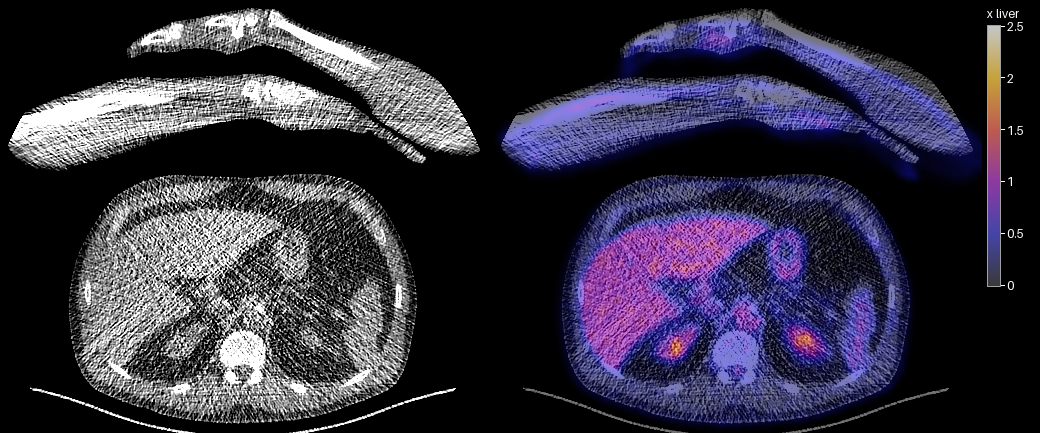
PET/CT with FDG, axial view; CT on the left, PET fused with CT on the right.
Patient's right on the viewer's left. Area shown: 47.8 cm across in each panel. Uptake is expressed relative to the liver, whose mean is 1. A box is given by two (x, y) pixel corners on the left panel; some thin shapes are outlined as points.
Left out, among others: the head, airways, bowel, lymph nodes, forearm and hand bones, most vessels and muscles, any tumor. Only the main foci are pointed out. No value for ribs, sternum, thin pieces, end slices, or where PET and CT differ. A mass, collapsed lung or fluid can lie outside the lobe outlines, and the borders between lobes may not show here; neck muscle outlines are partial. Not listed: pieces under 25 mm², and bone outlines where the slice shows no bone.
Abdomen.
Outlined structures:
- Left adrenal gland: (280, 301)-(291, 315)
- Right kidney: (166, 332)-(198, 357); mean uptake 1.3 times the liver's
- Liver: (93, 209)-(282, 365); here 1.0 times the whole liver's mean
- Spleen: (322, 281)-(382, 366); mean uptake 0.6 times the liver's
- Stomach: (275, 230)-(310, 283); mean uptake 0.7 times the liver's
- Aorta: (243, 303)-(267, 329); mean uptake 0.8 times the liver's
- Inferior vena cava: (206, 296)-(228, 314); mean uptake 0.7 times the liver's
- Portal and splenic vein: (199, 283)-(213, 292)
- Left deep back muscles: (250, 381)-(306, 409); mean uptake 0.2 times the liver's
- Right deep back muscles: (179, 379)-(235, 409); mean uptake 0.2 times the liver's
- Vertebrae (parts of two levels): (221, 330)-(264, 378) and (228, 379)-(237, 383); mean uptake 0.6 times the liver's
- Right ribs: (85, 281)-(89, 303) and (111, 362)-(129, 377) and (173, 384)-(189, 392)
- Left ribs: (379, 230)-(384, 241) and (396, 284)-(400, 307) and (345, 370)-(369, 384) and (291, 384)-(304, 392)